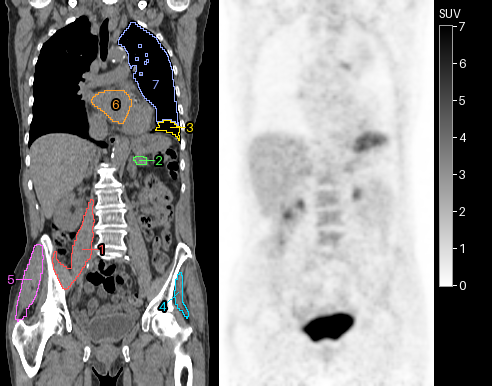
FDG PET/CT, coronal reformat; CT on the left, PET in inverted gray scale on the right.
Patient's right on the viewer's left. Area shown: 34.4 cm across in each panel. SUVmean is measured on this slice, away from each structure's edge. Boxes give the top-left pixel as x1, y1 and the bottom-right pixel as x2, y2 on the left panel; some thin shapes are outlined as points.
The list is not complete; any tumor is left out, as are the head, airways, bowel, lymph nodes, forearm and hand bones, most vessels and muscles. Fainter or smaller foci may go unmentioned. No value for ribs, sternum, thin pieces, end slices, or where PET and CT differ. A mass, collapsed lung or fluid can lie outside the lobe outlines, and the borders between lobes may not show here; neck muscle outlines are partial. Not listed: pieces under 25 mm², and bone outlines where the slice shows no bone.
The plane lies in the middle of the trunk.
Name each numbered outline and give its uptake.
1: right iliopsoas, SUVmean about 0.9
2: pancreas, SUVmean about 1.8
3: left lower lobe
4: left gluteus minimus, SUVmean about 0.6
5: right gluteus medius, SUVmean about 0.6
6: left atrium, SUVmean about 1.2
7: left upper lobe, SUVmean about 0.5
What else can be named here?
Left adrenal gland: x1=127 y1=159 x2=135 y2=177
Right adrenal gland: x1=85 y1=167 x2=91 y2=177
Urinary bladder: x1=76 y1=311 x2=135 y2=342; peak over SUV 7, where the scale ends
Right kidney: x1=54 y1=193 x2=82 y2=229; SUVmean about 2.2
Liver: x1=30 y1=133 x2=91 y2=218; SUVmean about 1.8
Right lower lobe: x1=29 y1=99 x2=87 y2=143 and x1=100 y1=142 x2=104 y2=145; SUVmean about 0.3
Right middle lobe: x1=34 y1=88 x2=84 y2=108; SUVmean about 0.4
Right upper lobe: x1=33 y1=17 x2=96 y2=95; SUVmean about 0.3
Stomach: x1=132 y1=133 x2=170 y2=155; SUVmean about 3.6
Left thyroid lobe: x1=109 y1=17 x2=115 y2=29
Myocardium: outline 135,99 141,99 148,103 152,109 152,117 146,130 139,134 129,134 124,132 121,126 142,126 146,117 146,111 142,106 136,104; SUVmean about 1.3
Right atrium: x1=90 y1=112 x2=104 y2=128; SUVmean about 1.0
Left ventricle: x1=123 y1=103 x2=145 y2=126; SUVmean about 1.1
Aorta: x1=111 y1=137 x2=128 y2=166 and x1=107 y1=49 x2=124 y2=61; SUVmean about 1.2
Left iliac artery: x1=135 y1=274 x2=140 y2=286 and x1=124 y1=255 x2=128 y2=261
Left iliac vein: x1=115 y1=257 x2=123 y2=263 and x1=139 y1=289 x2=145 y2=297
Right iliac vein: x1=76 y1=268 x2=84 y2=284 and x1=88 y1=249 x2=94 y2=263
Inferior vena cava: x1=88 y1=120 x2=106 y2=141 and x1=90 y1=142 x2=95 y2=164; SUVmean about 0.8
Pulmonary artery: x1=86 y1=66 x2=127 y2=87; SUVmean about 1.1
Left gluteus medius: x1=182 y1=259 x2=201 y2=316; SUVmean about 0.7
Right gluteus minimus: outline 43,274 46,274 47,279 44,301 40,305 37,314 32,318 23,319 31,314 37,303; SUVmean about 0.6
Left iliopsoas: outline 129,208 131,208 134,215 135,224 145,249 150,278 153,281 156,277 162,275 173,262 171,273 153,299 147,299 146,292 138,280 135,266 130,258 130,225 127,220 and x1=166 y1=343 x2=174 y2=351; SUVmean about 0.9
Left ilium and acetabulum: outline 179,242 188,247 190,258 184,259 177,270 171,296 172,310 161,312 155,318 151,318 148,322 148,329 144,331 142,329 144,311 147,305 160,293 172,273 175,263 175,251; SUVmean about 1.1
Left inferior pubic (ischiopubic) ramus: x1=121 y1=345 x2=129 y2=361
Right ilium and acetabulum: outline 43,234 49,240 52,269 63,290 64,303 70,319 70,331 66,327 65,319 59,318 56,314 43,314 41,310 41,305 45,303 48,288 47,264 43,245 40,241; SUVmean about 1.0
Right inferior pubic (ischiopubic) ramus: x1=83 y1=347 x2=89 y2=361
Left clavicle: x1=138 y1=0 x2=145 y2=8
Right clavicle: x1=69 y1=0 x2=75 y2=6
Left femur: x1=152 y1=313 x2=191 y2=385; SUVmean about 0.4
Right femur: x1=12 y1=311 x2=61 y2=378; SUVmean about 0.4
Left humerus: x1=167 y1=0 x2=188 y2=10; SUVmean about 0.4
Right humerus: x1=29 y1=0 x2=50 y2=6; SUVmean about 0.4
Vertebrae (parts of six levels): x1=102 y1=0 x2=117 y2=3 and x1=95 y1=169 x2=120 y2=186 and x1=96 y1=189 x2=123 y2=207 and x1=95 y1=210 x2=125 y2=228 and x1=95 y1=230 x2=125 y2=248 and x1=98 y1=251 x2=118 y2=258; SUVmean about 2.3
Right ribs: x1=66 y1=19 x2=75 y2=23 and x1=48 y1=30 x2=54 y2=35 and x1=38 y1=45 x2=42 y2=50 and x1=33 y1=58 x2=36 y2=65 and x1=29 y1=77 x2=32 y2=85 and x1=29 y1=97 x2=32 y2=106 and x1=27 y1=114 x2=31 y2=123 and x1=24 y1=133 x2=28 y2=143 and x1=26 y1=156 x2=28 y2=166 and x1=29 y1=180 x2=30 y2=188
Left ribs: x1=137 y1=22 x2=146 y2=27 and x1=156 y1=34 x2=162 y2=40 and x1=167 y1=51 x2=171 y2=55 and x1=173 y1=66 x2=176 y2=74 and x1=175 y1=86 x2=178 y2=96 and x1=177 y1=105 x2=181 y2=113 and x1=179 y1=120 x2=183 y2=130 and x1=182 y1=141 x2=184 y2=149 and x1=180 y1=159 x2=183 y2=170 and x1=182 y1=184 x2=184 y2=192
Increased uptake in or close to the right kidney lies at x1=66 y1=214 x2=70 y2=216 and x1=79 y1=202 x2=82 y2=205; brightest of these: peak SUV 4.6 in this picture.